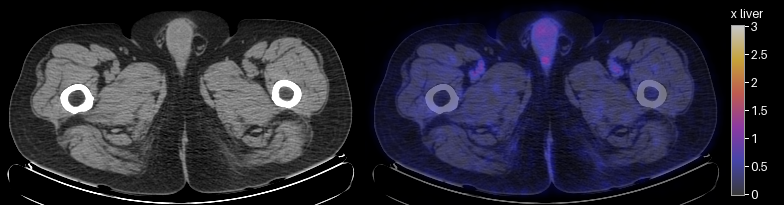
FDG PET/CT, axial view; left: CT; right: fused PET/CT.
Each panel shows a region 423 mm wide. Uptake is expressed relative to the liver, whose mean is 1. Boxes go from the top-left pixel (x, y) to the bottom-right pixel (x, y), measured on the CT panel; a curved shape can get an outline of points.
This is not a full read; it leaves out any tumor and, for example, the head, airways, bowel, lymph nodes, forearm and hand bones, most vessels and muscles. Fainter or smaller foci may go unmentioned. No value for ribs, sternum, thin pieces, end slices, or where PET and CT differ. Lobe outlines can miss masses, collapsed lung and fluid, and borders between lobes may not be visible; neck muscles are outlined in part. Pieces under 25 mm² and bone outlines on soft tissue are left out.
Upper thighs.
[{"structure": "left gluteus maximus", "location": "(251, 121) to (306, 162)", "uptake": "mean uptake 0.2 times the liver's"}, {"structure": "right gluteus maximus", "location": "(61, 127) to (137, 172)", "uptake": "mean uptake 0.3 times the liver's"}, {"structure": "left femur", "location": "(272, 80) to (301, 108)", "uptake": "mean uptake 0.3 times the liver's"}, {"structure": "right femur", "location": "(60, 84) to (93, 113)", "uptake": "mean uptake 0.3 times the liver's"}]